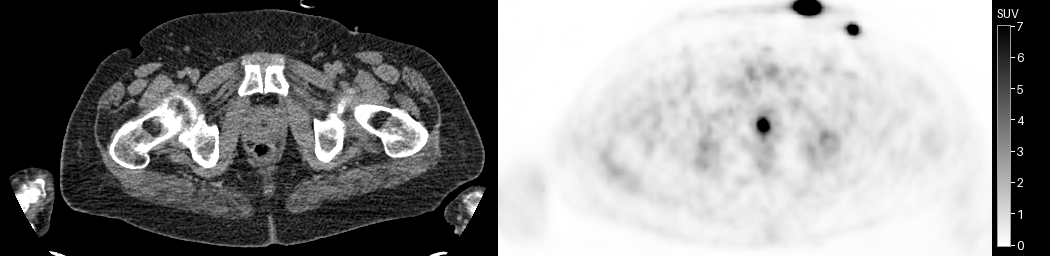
[18F]FDG PET/CT, transverse slice; CT on the left, PET in inverted gray scale on the right.
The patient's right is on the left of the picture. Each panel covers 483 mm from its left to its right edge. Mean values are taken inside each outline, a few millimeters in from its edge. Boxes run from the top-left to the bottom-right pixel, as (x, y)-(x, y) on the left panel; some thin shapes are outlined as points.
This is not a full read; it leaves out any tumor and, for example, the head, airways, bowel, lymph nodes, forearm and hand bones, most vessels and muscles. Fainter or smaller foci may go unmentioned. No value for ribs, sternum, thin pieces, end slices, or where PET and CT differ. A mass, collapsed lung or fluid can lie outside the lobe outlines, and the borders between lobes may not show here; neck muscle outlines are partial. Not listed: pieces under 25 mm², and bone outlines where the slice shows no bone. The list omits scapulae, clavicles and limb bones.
Pelvis.
| Structure | Location | Uptake |
|---|---|---|
| left iliac or femoral artery | (336, 64)-(341, 69) | - |
| right iliac or femoral artery | (179, 68)-(189, 76) | - |
| right iliac or femoral vein | (190, 70)-(198, 78) | - |
| left gluteus maximus | (288, 160)-(426, 212) | mean SUV 0.6 |
| right gluteus maximus | (119, 171)-(247, 216) | mean SUV 0.8 |
| left iliopsoas muscle | (356, 71)-(386, 99) | mean SUV 0.7 |
| right iliopsoas muscle | (142, 76)-(175, 103) | mean SUV 0.9 |
| left pelvic bone | (314, 115)-(345, 161) and (265, 60)-(288, 95) | mean SUV 2.0 |
| right pelvic bone | (180, 122)-(218, 168) and (238, 61)-(262, 95) | mean SUV 1.8 |
There is also increased uptake at (348, 24)-(360, 35) (peak above the display maximum of SUV 7), outside the named organs. Uptake is also increased at (292, 0)-(325, 15) and (258, 116)-(272, 135) (highest among them: peak above the display maximum of SUV 7).